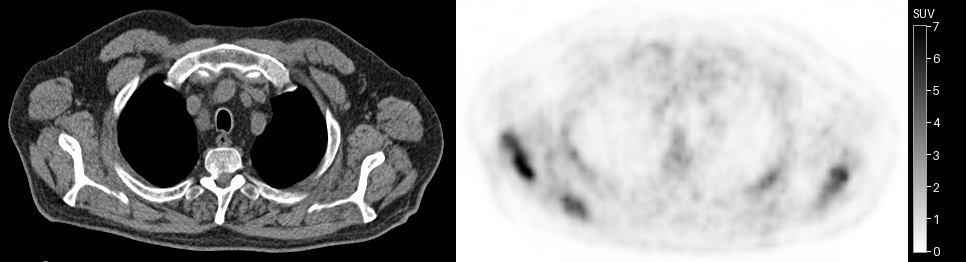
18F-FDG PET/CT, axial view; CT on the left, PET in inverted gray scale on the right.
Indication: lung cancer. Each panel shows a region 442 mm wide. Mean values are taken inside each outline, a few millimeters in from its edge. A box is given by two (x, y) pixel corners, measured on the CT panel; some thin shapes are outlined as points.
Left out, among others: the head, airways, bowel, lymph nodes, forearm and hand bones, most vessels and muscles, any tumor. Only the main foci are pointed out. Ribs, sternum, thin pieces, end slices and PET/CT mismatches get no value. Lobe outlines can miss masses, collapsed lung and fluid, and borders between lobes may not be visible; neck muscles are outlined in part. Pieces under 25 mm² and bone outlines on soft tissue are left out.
The slice passes through the thoracic inlet.
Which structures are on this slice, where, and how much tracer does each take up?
[{"structure": "left upper lobe", "location": "(251, 89)-(325, 186)", "uptake": "SUVmean about 0.5"}, {"structure": "right upper lobe", "location": "(119, 78)-(198, 185)", "uptake": "SUVmean about 0.5"}, {"structure": "left deep back muscles", "location": "(229, 194)-(264, 222)", "uptake": "SUVmean about 0.8"}, {"structure": "right deep back muscles", "location": "(182, 192)-(216, 222)", "uptake": "SUVmean about 1.1"}, {"structure": "left clavicle", "location": "(247, 72)-(259, 77)"}, {"structure": "right clavicle", "location": "(198, 71)-(207, 76)"}, {"structure": "left scapula", "location": "outline (378, 152) (383, 154) (383, 161) (369, 172) (364, 193) (364, 200) (374, 212) (374, 218) (364, 221) (360, 208) (351, 201) (308, 212) (315, 202) (330, 204) (348, 198) (357, 189) (363, 161)", "uptake": "SUVmean about 1.0"}, {"structure": "right scapula", "location": "outline (61, 134) (77, 141) (84, 173) (97, 184) (126, 196) (127, 205) (94, 185) (82, 186) (73, 205) (64, 200) (74, 184) (74, 162) (59, 144)"}, {"structure": "sternum", "location": "(194, 44)-(263, 72)"}, {"structure": "vertebrae (parts of two levels)", "location": "(204, 148)-(240, 176) and (232, 175)-(242, 182) and (201, 177)-(214, 182) and outline (243, 180) (243, 184) (232, 191) (223, 211) (222, 222) (217, 224) (215, 215) (218, 210) (218, 197) (201, 182) (214, 183) (218, 188) (225, 189) (232, 183) and (241, 185)-(259, 199) and (186, 186)-(202, 199)", "uptake": "SUVmean about 2.0"}, {"structure": "right ribs", "location": "(165, 57)-(188, 86) and (114, 80)-(136, 114) and outline (117, 169) (149, 189) (171, 189) (188, 180) (191, 183) (186, 192) (175, 199) (152, 200) (132, 189)"}, {"structure": "left ribs", "location": "(272, 58)-(288, 80) and (285, 86)-(296, 91) and (319, 113)-(339, 174) and outline (254, 181) (278, 190) (282, 194) (304, 196) (293, 202) (272, 199) (262, 194)"}]
Focal uptake at the level of the lower neck or upper chest, 16 cm right of the midline, next to the right scapula, at (45, 131)-(78, 183): peak over SUV 7, where the scale ends. There is a focus of increased uptake at the level of the lower neck or upper chest, 15 cm left of the midline, next to the left scapula (peak SUV 5.5 in this picture), at (365, 164)-(392, 202). Focal uptake in the lower neck or upper chest, right of the midline, next to the right scapula, at (104, 194)-(131, 218): peak SUV 4.8 in this picture. A focus of increased uptake lies in the lower neck or upper chest, left of the midline, next to the left upper lobe, at (303, 171)-(321, 189); peak SUV 4.2 in this picture.